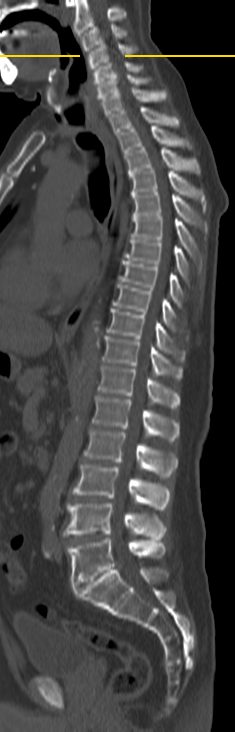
The yellow line on this side view shows where the following axial slice lies.
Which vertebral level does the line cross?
Level: C4.
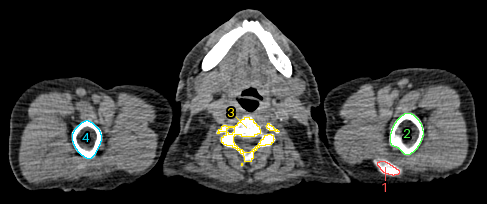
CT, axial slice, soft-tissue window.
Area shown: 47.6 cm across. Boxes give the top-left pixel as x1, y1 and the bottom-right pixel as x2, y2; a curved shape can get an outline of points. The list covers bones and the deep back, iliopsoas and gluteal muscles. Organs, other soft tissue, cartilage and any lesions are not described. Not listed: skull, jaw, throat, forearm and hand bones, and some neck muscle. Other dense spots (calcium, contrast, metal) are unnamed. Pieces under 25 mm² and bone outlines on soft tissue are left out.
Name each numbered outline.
1: left scapula
2: left humerus
3: C4 vertebra
4: right humerus
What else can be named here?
Left deep back muscles (part): x1=258 y1=157 x2=263 y2=165